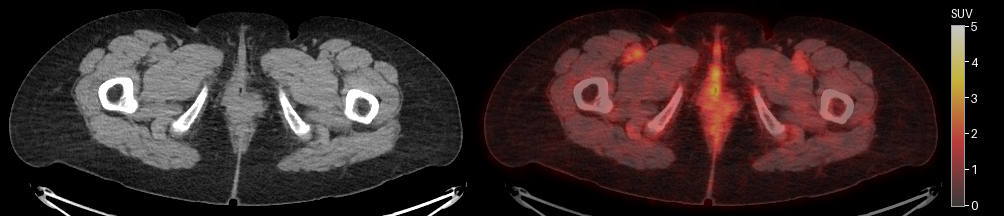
FDG PET/CT, axial slice; left: CT; right: fused PET/CT.
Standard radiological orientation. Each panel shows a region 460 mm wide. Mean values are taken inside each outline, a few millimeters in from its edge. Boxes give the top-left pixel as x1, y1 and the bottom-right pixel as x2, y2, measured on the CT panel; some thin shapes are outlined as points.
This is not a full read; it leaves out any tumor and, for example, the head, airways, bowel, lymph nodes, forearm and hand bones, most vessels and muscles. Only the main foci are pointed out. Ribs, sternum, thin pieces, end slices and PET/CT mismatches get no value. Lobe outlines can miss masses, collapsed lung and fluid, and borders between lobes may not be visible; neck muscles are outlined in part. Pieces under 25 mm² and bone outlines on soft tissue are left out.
Pelvic level.
The left gluteus maximus is at x1=281 y1=126 x2=395 y2=171, SUVmean 0.6. Right gluteus maximus x1=90 y1=116 x2=196 y2=167: SUVmean 0.7. The left inferior pubic (ischiopubic) ramus and ischium are at outline 279,91 309,127 306,133 298,135 293,131 284,115, SUVmean 0.8. The right inferior pubic (ischiopubic) ramus and ischium are at outline 205,87 206,95 192,122 187,129 176,130 173,123 193,105, SUVmean 1.2. Left femur, x1=344 y1=89 x2=378 y2=123, SUVmean 0.9. Right femur x1=98 y1=77 x2=137 y2=113: SUVmean 0.7.